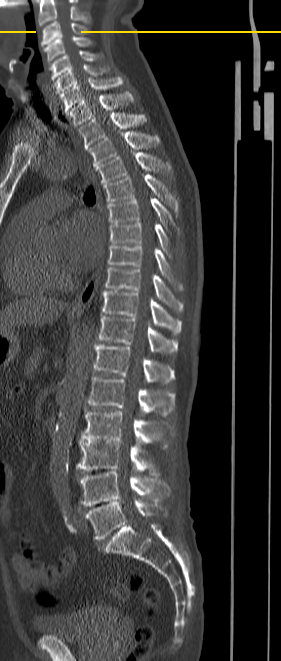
Sagittal CT along the spine; the yellow line, broken over the vertebra, marks the level of the next picture.
Level: C3.
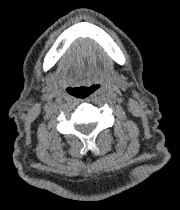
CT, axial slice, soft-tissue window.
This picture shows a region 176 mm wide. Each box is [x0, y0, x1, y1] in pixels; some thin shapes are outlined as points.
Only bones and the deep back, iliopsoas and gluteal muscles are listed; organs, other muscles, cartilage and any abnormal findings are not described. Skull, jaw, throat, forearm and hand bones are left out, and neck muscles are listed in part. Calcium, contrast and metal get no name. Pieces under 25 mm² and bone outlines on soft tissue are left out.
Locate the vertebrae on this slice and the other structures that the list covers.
Anatomy:
C3 vertebra: [59, 103, 113, 153]